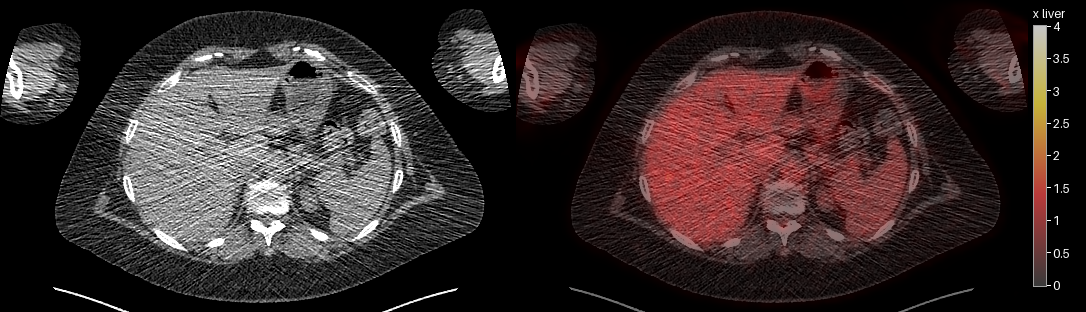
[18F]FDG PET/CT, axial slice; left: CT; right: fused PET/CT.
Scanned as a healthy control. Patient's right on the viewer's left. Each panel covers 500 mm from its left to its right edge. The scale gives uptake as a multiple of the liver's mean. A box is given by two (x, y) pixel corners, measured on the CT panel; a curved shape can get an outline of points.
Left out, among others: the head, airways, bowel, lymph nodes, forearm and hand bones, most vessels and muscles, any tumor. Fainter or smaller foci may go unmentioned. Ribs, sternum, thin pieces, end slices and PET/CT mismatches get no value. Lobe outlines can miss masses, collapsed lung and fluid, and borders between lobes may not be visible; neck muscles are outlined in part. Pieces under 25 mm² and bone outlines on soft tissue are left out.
Abdomen.
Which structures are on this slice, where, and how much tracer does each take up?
| Structure | Location | Uptake |
|---|---|---|
| left adrenal gland | (296, 168)-(301, 180) | - |
| right adrenal gland | (235, 178)-(243, 196) | - |
| left kidney | (302, 192)-(315, 210) | - |
| liver | (130, 60)-(295, 242) | here 1.0 times the whole liver's mean |
| pancreas | (270, 115)-(289, 128) | - |
| spleen | (313, 140)-(390, 234) | mean uptake 0.7 times the liver's |
| stomach | (282, 60)-(332, 145) | mean uptake 0.6 times the liver's |
| aorta | (265, 157)-(289, 180) | mean uptake 0.9 times the liver's |
| inferior vena cava | (236, 160)-(255, 177) | - |
| left deep back muscles | (274, 229)-(322, 259) | mean uptake 0.2 times the liver's |
| right deep back muscles | (218, 230)-(263, 259) | mean uptake 0.2 times the liver's |
| left humerus | (492, 57)-(504, 82) | - |
| right humerus | (7, 60)-(23, 98) | mean uptake 0.4 times the liver's |
| vertebrae (parts of two levels) | (258, 181)-(266, 185) and (259, 202)-(287, 214) and (251, 224)-(283, 244) | - |
| right ribs | (161, 72)-(179, 86) and (126, 121)-(137, 140) and (123, 176)-(134, 200) and (155, 230)-(185, 249) and (209, 238)-(223, 246) | - |
| left ribs | (349, 72)-(373, 91) and (391, 123)-(400, 145) and (392, 170)-(402, 191) and (354, 221)-(377, 240) and (311, 230)-(327, 239) | - |